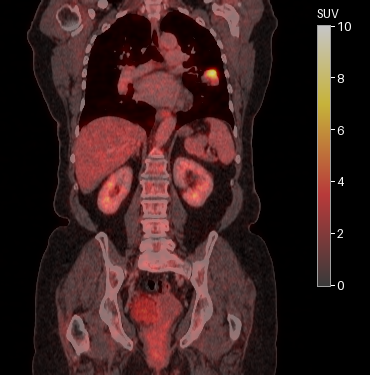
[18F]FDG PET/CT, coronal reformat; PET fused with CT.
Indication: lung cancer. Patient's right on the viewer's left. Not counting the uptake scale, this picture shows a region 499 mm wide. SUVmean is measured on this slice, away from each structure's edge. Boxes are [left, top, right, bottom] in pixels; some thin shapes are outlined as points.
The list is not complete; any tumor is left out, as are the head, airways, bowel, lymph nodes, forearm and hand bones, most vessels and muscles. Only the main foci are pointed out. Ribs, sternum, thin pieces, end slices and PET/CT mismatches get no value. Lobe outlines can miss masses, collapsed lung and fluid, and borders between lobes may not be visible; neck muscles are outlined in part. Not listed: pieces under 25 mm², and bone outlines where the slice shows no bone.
The plane lies in the back part of the trunk.
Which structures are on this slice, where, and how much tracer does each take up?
[{"structure": "right adrenal gland", "location": "[131, 146, 140, 156]"}, {"structure": "urinary bladder", "location": "[137, 300, 154, 320]", "uptake": "peak SUV 4.1 in this picture"}, {"structure": "left kidney", "location": "[173, 157, 212, 205]", "uptake": "SUVmean 2.9, similar to the liver"}, {"structure": "right kidney", "location": "[98, 167, 131, 213]", "uptake": "SUVmean 3.0, above the liver"}, {"structure": "liver", "location": "[75, 116, 144, 194]", "uptake": "SUVmean 2.6"}, {"structure": "left lower lobe", "location": "[176, 81, 233, 128]", "uptake": "SUVmean 0.7, well below the liver"}, {"structure": "right lower lobe", "location": "[79, 94, 154, 134]", "uptake": "SUVmean 0.7, well below the liver"}, {"structure": "right middle lobe", "location": "[85, 84, 117, 100]"}, {"structure": "left upper lobe", "location": "[161, 11, 224, 89]", "uptake": "SUVmean 0.6, well below the liver"}, {"structure": "right upper lobe", "location": "[85, 15, 149, 89]", "uptake": "SUVmean 0.5, well below the liver"}, {"structure": "pancreas", "location": "[201, 154, 215, 162]", "uptake": "SUVmean 1.6, below the liver"}, {"structure": "spleen", "location": "[184, 118, 234, 164]", "uptake": "SUVmean 2.2, below the liver"}, {"structure": "stomach", "location": "[178, 126, 191, 136]"}, {"structure": "myocardium", "location": "[184, 97, 188, 100]"}, {"structure": "left atrium", "location": "[139, 73, 177, 104]", "uptake": "SUVmean 1.8, below the liver"}, {"structure": "aorta", "location": "[155, 118, 175, 147] and [161, 34, 175, 48]", "uptake": "SUVmean 2.3, similar to the liver"}, {"structure": "portal and splenic vein", "location": "[206, 148, 208, 153]"}, {"structure": "pulmonary artery", "location": "[122, 66, 151, 83] and [166, 51, 182, 63]", "uptake": "SUVmean 2.0, below the liver"}, {"structure": "left gluteus maximus", "location": "[223, 356, 235, 374] and [245, 311, 248, 316]", "uptake": "SUVmean 0.7"}, {"structure": "left gluteus medius", "location": "[211, 238, 251, 312]", "uptake": "SUVmean 0.8"}, {"structure": "right gluteus medius", "location": "[63, 238, 99, 318]", "uptake": "SUVmean 0.8"}, {"structure": "left gluteus minimus", "location": "[211, 289, 219, 305]"}, {"structure": "right gluteus minimus", "location": "outline 100,274 103,274 104,277 104,288 99,303 89,314 82,314 96,299 96,287 98,286"}, {"structure": "left psoas", "location": "[169, 184, 184, 235]", "uptake": "SUVmean 0.8"}, {"structure": "left iliacus", "location": "[192, 246, 203, 258]"}, {"structure": "right psoas", "location": "[124, 187, 139, 243]", "uptake": "SUVmean 0.9"}, {"structure": "right iliacus", "location": "[109, 244, 123, 265]"}, {"structure": "left ilium, acetabulum and ischium", "location": "outline 212,231 215,231 218,237 211,251 206,270 206,286 211,300 211,314 197,336 185,348 181,348 180,337 186,333 190,325 197,295 190,278 192,266 194,262 200,262 205,258 209,234", "uptake": "SUVmean 1.4"}, {"structure": "right ilium, acetabulum and ischium", "location": "outline 97,232 105,234 108,260 114,266 120,268 122,272 122,280 118,290 115,292 115,301 122,331 131,341 130,350 125,348 119,340 116,340 109,331 109,326 102,320 98,310 105,293 106,268 100,244 95,239", "uptake": "SUVmean 1.4"}, {"structure": "sacrum", "location": "[138, 253, 187, 275]", "uptake": "SUVmean 2.0"}, {"structure": "left clavicle", "location": "[204, 0, 219, 3]"}, {"structure": "right clavicle", "location": "[98, 0, 106, 8]"}, {"structure": "left femur", "location": "[228, 315, 240, 340]", "uptake": "SUVmean 0.6"}, {"structure": "right femur", "location": "[67, 315, 88, 353]", "uptake": "SUVmean 0.9"}, {"structure": "left humerus", "location": "[237, 0, 240, 5]"}, {"structure": "right humerus", "location": "[56, 4, 80, 31]", "uptake": "SUVmean 0.7"}, {"structure": "left scapula", "location": "[212, 0, 238, 36]", "uptake": "SUVmean 1.3"}, {"structure": "right scapula", "location": "[70, 24, 81, 36] and [88, 9, 94, 18]"}, {"structure": "vertebrae (parts of 8 levels)", "location": "[144, 0, 160, 5] and [146, 6, 159, 16] and [149, 148, 162, 156] and [142, 159, 168, 175] and [140, 180, 168, 196] and [140, 201, 167, 216] and [140, 219, 168, 237] and [140, 238, 173, 254]", "uptake": "SUVmean 2.3"}, {"structure": "right ribs", "location": "[117, 11, 125, 18] and [101, 24, 109, 31] and [90, 36, 95, 42] and [85, 45, 90, 51] and [84, 56, 87, 65] and [82, 69, 85, 76] and [82, 81, 84, 89] and [80, 99, 83, 110] and [75, 126, 78, 136] and [70, 156, 73, 162] and [74, 184, 77, 188]"}, {"structure": "left ribs", "location": "[179, 7, 187, 14] and [196, 19, 204, 25] and [209, 30, 215, 36] and [217, 41, 222, 48] and [222, 54, 226, 63] and [225, 71, 228, 78] and [227, 84, 231, 93] and [228, 101, 232, 111] and [234, 127, 236, 138] and [236, 156, 240, 162] and [230, 180, 232, 185]"}]
On PET there is increased uptake at [190, 193, 197, 198] and [198, 186, 201, 188], in or next to the left kidney (highest among them: peak SUV 5.0 in this picture). On PET there is increased uptake at [103, 195, 110, 203] and [107, 182, 111, 188], in or next to the right kidney (brightest of these: peak SUV 5.2 in this picture).
Focal uptake in the chest, left of the midline, next to the left upper lobe, at [205, 67, 217, 81]: peak SUV 8.4 in this picture.